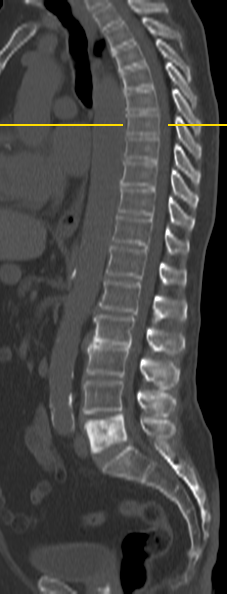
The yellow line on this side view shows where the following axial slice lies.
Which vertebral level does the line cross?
The line runs through the body of T7.
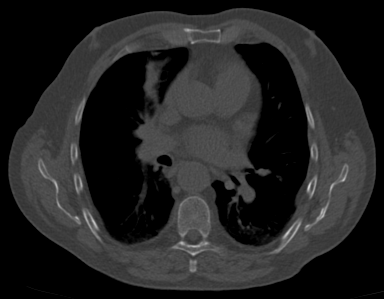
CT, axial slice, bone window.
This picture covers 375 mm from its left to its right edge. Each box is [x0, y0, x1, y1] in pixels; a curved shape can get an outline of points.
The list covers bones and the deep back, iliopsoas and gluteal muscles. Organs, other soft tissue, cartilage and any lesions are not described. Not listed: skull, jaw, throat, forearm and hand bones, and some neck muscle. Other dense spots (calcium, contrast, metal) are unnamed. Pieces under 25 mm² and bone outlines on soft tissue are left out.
[{"structure": "part of T6", "location": "[190, 259, 195, 271]"}, {"structure": "T7 vertebra", "location": "[169, 196, 226, 257]"}, {"structure": "left 4th rib", "location": "[306, 106, 314, 128]"}, {"structure": "left 5th rib", "location": "[310, 143, 317, 160]"}, {"structure": "left 6th rib", "location": "[307, 175, 316, 198]"}, {"structure": "left 7th rib", "location": "[269, 218, 301, 254]"}, {"structure": "right 4th rib", "location": "[75, 98, 84, 123]"}, {"structure": "right 5th rib", "location": "[70, 143, 77, 165]"}, {"structure": "right 6th rib", "location": "[74, 170, 82, 194]"}, {"structure": "right 7th rib", "location": "[83, 208, 101, 242]"}, {"structure": "sternum", "location": "[185, 28, 221, 43]"}, {"structure": "left scapula", "location": "outline 345,164 348,167 347,175 342,182 332,188 323,217 305,229 305,226 316,218 326,203 329,187 337,179"}, {"structure": "right scapula", "location": "outline 39,160 43,162 50,176 57,183 57,198 60,205 71,215 78,217 79,223 58,206 55,186 39,171"}, {"structure": "left deep back muscles", "location": "[199, 253, 238, 274]"}, {"structure": "right deep back muscles", "location": "[149, 252, 188, 272]"}]